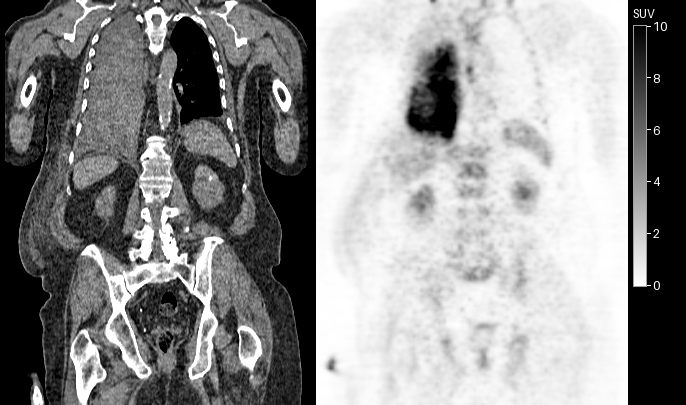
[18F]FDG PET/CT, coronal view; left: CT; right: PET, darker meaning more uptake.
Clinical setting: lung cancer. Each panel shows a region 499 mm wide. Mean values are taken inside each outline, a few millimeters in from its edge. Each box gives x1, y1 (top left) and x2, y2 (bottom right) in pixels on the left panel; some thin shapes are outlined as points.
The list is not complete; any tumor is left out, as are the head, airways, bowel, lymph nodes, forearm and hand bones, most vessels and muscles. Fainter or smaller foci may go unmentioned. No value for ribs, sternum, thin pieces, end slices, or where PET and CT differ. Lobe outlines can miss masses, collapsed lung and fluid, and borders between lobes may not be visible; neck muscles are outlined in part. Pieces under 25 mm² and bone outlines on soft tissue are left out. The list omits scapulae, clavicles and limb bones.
The plane lies in the back part of the trunk.
| Structure | Location | Uptake |
|---|---|---|
| left kidney | x1=192 y1=165 x2=223 y2=207 | SUVmean about 3.1 |
| right kidney | x1=96 y1=186 x2=114 y2=215 | SUVmean about 4.7 |
| liver | x1=73 y1=156 x2=118 y2=188 | SUVmean about 2.6 |
| left lower lobe | x1=173 y1=62 x2=221 y2=123 | SUVmean about 0.5 |
| left upper lobe | x1=171 y1=19 x2=211 y2=65 | SUVmean about 0.5 |
| spleen | x1=183 y1=120 x2=236 y2=168 | SUVmean about 2.6 |
| aorta | x1=155 y1=49 x2=176 y2=126 | SUVmean about 1.6 |
| left deep back muscles | x1=161 y1=0 x2=178 y2=12 | - |
| right deep back muscles | x1=134 y1=0 x2=151 y2=10 | SUVmean about 1.3 |
| left gluteus maximus | x1=251 y1=302 x2=266 y2=329 and x1=243 y1=396 x2=250 y2=402 | - |
| left gluteus medius | x1=213 y1=246 x2=257 y2=323 | SUVmean about 0.8 |
| right gluteus medius | x1=69 y1=257 x2=100 y2=335 | SUVmean about 0.9 |
| right gluteus minimus | x1=92 y1=315 x2=106 y2=329 and x1=104 y1=291 x2=109 y2=308 | - |
| left psoas | x1=172 y1=178 x2=184 y2=203 | SUVmean about 1.0 |
| right psoas | x1=124 y1=184 x2=138 y2=230 | SUVmean about 0.8 |
| right iliacus | x1=108 y1=255 x2=115 y2=269 | - |
| left hip bone | x1=188 y1=236 x2=223 y2=380 | SUVmean about 2.0 |
| right hip bone | outline 90,244 95,247 100,255 109,275 122,277 125,290 128,292 123,310 132,330 139,357 151,371 146,378 140,378 136,374 135,369 124,361 121,349 111,340 108,340 105,335 105,322 112,314 112,304 110,303 107,281 100,268 88,256 80,254 82,249 | SUVmean about 1.6 |
| sacrum | x1=124 y1=253 x2=193 y2=291 | SUVmean about 2.5 |
| vertebrae (parts of 12 levels) | x1=154 y1=0 x2=159 y2=3 and x1=132 y1=4 x2=137 y2=6 and x1=144 y1=7 x2=165 y2=14 and x1=144 y1=15 x2=169 y2=33 and x1=147 y1=34 x2=164 y2=48 and x1=151 y1=49 x2=160 y2=53 and x1=147 y1=137 x2=160 y2=140 and x1=140 y1=142 x2=168 y2=158 and x1=140 y1=161 x2=171 y2=179 and x1=140 y1=184 x2=170 y2=201 and x1=161 y1=206 x2=177 y2=220 and x1=141 y1=208 x2=148 y2=218 and x1=160 y1=223 x2=172 y2=246 and x1=135 y1=225 x2=151 y2=243 and x1=183 y1=227 x2=187 y2=231 and x1=161 y1=238 x2=178 y2=254 and x1=130 y1=240 x2=150 y2=260 | SUVmean about 3.0 away from the focus |
| right ribs | x1=136 y1=15 x2=142 y2=21 and x1=101 y1=19 x2=109 y2=27 and x1=92 y1=34 x2=97 y2=44 and x1=89 y1=49 x2=93 y2=57 and x1=86 y1=62 x2=90 y2=72 and x1=84 y1=79 x2=88 y2=89 and x1=82 y1=99 x2=85 y2=111 and x1=77 y1=124 x2=81 y2=134 and x1=69 y1=152 x2=72 y2=162 and x1=68 y1=186 x2=69 y2=194 | - |
| left ribs | outline 179,13 180,15 182,13 183,15 189,15 190,17 192,15 198,17 203,22 204,27 199,21 193,20 189,16 182,16 178,20 173,20 173,17 175,15 178,15 and x1=208 y1=36 x2=213 y2=44 and x1=213 y1=52 x2=217 y2=61 and x1=216 y1=66 x2=221 y2=74 and x1=219 y1=79 x2=224 y2=89 and x1=221 y1=96 x2=225 y2=108 and x1=227 y1=118 x2=231 y2=130 and x1=235 y1=144 x2=238 y2=156 and x1=242 y1=184 x2=245 y2=192 | - |
On PET there is increased uptake at x1=200 y1=186 x2=214 y2=200, in or next to the left kidney (peak SUV 6.1 in this picture). Increased uptake in or close to the right kidney lies at x1=96 y1=191 x2=114 y2=211 and x1=109 y1=187 x2=112 y2=192; highest among them: peak SUV 5.8 in this picture.
An area of increased uptake lies in the chest, right of the midline, covering x1=88 y1=41 x2=146 y2=145; peak over SUV 10, where the scale ends. A focus of increased uptake lies in the chest, near the midline, next to the aorta, at x1=149 y1=64 x2=156 y2=76; peak SUV 6.8 in this picture. Focal uptake at the level of the pelvis, 24 cm right of the midline, at x1=12 y1=360 x2=17 y2=368: peak SUV 6.4 in this picture. A focus of increased uptake lies in the spine, at x1=147 y1=163 x2=167 y2=177; peak SUV 6.0 in this picture. Focal uptake in the chest, near the midline, next to the aorta, at x1=153 y1=79 x2=156 y2=81: peak SUV 4.1 in this picture. A focus of increased uptake lies in the left deep back muscles, at x1=166 y1=0 x2=168 y2=5; peak SUV 3.8 in this picture.